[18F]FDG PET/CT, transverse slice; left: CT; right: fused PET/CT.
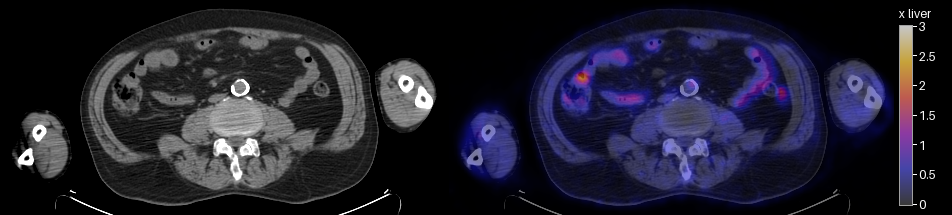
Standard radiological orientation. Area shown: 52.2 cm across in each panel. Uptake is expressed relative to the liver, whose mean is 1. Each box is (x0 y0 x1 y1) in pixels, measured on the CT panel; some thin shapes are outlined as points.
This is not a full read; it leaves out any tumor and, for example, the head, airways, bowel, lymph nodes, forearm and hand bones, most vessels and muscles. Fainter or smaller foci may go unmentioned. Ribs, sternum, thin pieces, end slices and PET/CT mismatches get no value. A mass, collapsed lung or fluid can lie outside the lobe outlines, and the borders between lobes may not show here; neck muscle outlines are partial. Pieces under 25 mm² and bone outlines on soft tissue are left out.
Abdominal level.
| Structure | Location | Uptake |
|---|---|---|
| aorta | (231 79 248 94) | - |
| IVC | (209 94 222 102) | - |
| left paraspinal muscles | (244 148 289 186) | about 0.3 x liver |
| right paraspinal muscles | (177 154 229 187) | about 0.3 x liver |
| left psoas muscle | (264 108 290 137) | about 0.5 x liver |
| right psoas muscle | (183 109 208 140) | about 0.4 x liver |
| vertebrae (parts of two levels) | (213 139 224 155) and (247 139 259 156) and outline 222,144 226,144 237,158 238,167 241,171 240,177 237,179 231,171 232,160 226,153 219,152 and (240 145 251 155) | - |